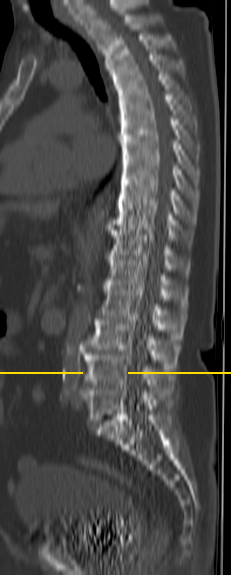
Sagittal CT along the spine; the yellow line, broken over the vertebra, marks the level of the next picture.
Level: L4.
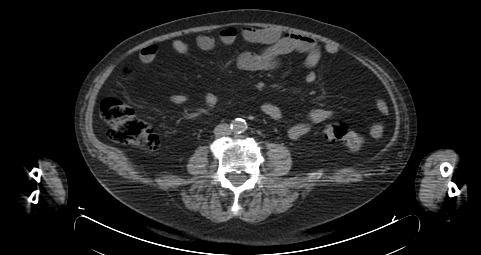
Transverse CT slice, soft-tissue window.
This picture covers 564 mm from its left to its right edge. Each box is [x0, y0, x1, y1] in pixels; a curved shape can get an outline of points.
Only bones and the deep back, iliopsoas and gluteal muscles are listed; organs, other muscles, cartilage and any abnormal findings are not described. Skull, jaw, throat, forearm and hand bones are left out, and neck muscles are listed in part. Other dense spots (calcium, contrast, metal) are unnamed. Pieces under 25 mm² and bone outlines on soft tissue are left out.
[{"structure": "L4 vertebra", "location": "[213, 139, 262, 210]"}, {"structure": "left deep back muscles", "location": "[242, 185, 294, 221]"}, {"structure": "right deep back muscles", "location": "[182, 185, 230, 220]"}, {"structure": "left psoas", "location": "[268, 144, 289, 175]"}, {"structure": "right psoas", "location": "[189, 147, 208, 174]"}]